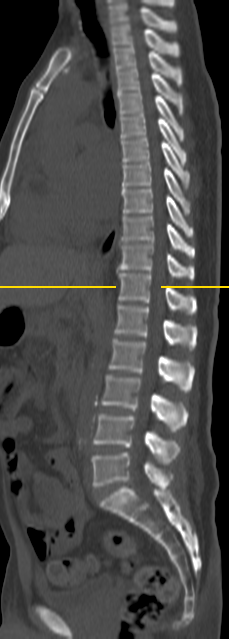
Sagittal CT along the spine; the yellow line, broken over the vertebra, marks the level of the next picture.
The slice is at T12.
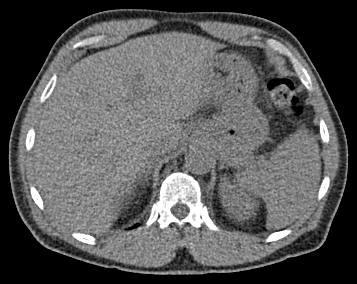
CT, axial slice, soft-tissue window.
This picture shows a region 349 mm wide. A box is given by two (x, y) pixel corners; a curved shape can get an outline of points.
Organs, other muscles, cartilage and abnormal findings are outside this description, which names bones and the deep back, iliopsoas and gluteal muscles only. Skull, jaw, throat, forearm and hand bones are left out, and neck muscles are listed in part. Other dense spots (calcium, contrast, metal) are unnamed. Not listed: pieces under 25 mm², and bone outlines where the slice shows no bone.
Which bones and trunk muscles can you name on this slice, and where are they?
T12: (158, 172)-(200, 227). Left rib 8 at (303, 72)-(311, 87). The left rib 9 is at (320, 120)-(328, 141). Left rib 10: (320, 177)-(328, 197). Left rib 11: (267, 229)-(289, 241). Left rib 12 at (201, 207)-(217, 230). Right rib 8: (41, 74)-(55, 99). The right rib 9 is at (27, 128)-(34, 148). Right rib 10 at (30, 186)-(42, 208). Right rib 11: (72, 234)-(94, 244). The right rib 12 is at (147, 205)-(158, 224). Left paraspinal muscles: (186, 229)-(259, 262). Right paraspinal muscles at (109, 228)-(175, 261).